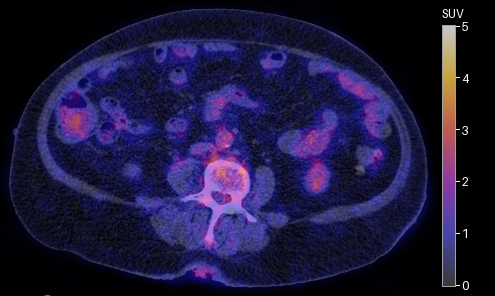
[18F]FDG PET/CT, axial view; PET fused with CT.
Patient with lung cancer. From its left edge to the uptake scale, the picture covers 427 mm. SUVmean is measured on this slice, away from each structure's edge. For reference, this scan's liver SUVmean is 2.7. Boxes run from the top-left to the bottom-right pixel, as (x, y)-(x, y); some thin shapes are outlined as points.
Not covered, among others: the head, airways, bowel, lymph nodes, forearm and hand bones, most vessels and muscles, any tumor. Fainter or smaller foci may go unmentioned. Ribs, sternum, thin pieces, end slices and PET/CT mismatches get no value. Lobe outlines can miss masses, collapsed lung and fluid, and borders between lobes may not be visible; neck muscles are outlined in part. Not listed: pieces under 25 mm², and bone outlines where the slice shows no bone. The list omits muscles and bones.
The slice passes through the abdomen.
The left kidney is at (304, 164)-(329, 192), SUVmean 2.1, below the liver. Right kidney at (124, 163)-(139, 177). Aorta, (215, 130)-(232, 146), SUVmean 2.1, below the liver. The inferior vena cava is at (190, 143)-(211, 154).